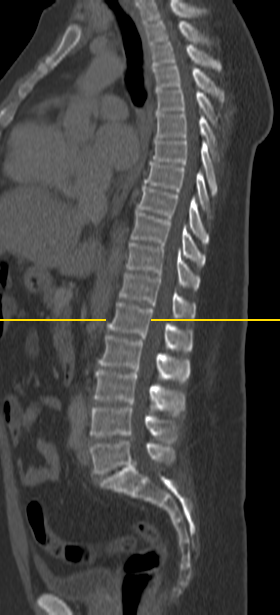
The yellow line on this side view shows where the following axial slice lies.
Level: L1.
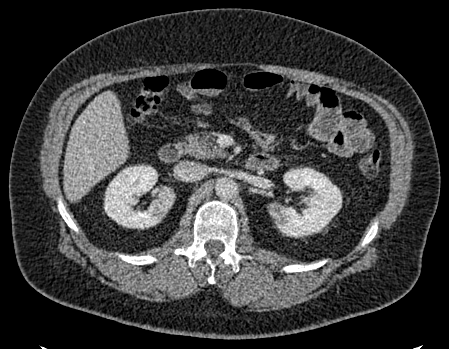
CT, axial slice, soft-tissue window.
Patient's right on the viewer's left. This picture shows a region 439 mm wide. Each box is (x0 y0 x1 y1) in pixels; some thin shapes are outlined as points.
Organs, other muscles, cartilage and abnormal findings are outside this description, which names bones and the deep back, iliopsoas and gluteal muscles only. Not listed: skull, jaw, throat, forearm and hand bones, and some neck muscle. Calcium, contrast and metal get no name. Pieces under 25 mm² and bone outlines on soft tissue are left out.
Labeled structures:
Part of T12: (208 277 213 283)
L1 vertebra: (174 201 246 271)
Left 11th rib: (363 222 377 244)
Left 12th rib: (284 259 326 271)
Right 11th rib: (58 201 77 229)
Right 12th rib: (119 255 152 263)
Left deep back muscles: (221 262 305 306)
Right deep back muscles: (107 259 205 297)
Right psoas: (176 219 188 241)